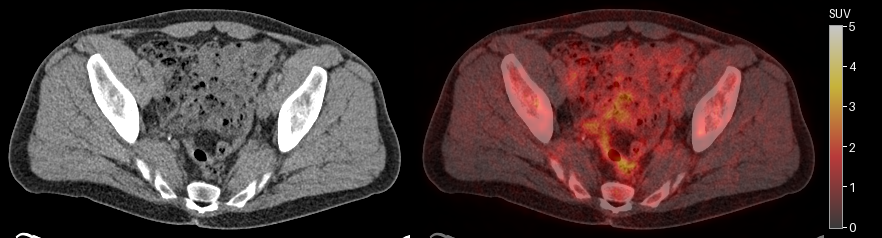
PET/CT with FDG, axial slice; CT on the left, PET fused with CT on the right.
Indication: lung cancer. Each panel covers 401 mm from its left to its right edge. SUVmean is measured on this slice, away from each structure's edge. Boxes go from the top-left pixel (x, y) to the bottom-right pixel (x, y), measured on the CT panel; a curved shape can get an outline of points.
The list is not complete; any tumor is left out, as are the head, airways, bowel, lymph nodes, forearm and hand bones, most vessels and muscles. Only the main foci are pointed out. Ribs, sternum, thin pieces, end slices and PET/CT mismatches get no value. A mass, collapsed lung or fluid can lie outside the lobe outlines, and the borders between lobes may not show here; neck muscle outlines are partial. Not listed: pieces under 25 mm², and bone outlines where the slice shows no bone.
Pelvis.
On this slice:
Left external iliac artery: (256, 87) to (264, 100)
Right external iliac artery: (155, 64) to (163, 74)
Left external iliac vein: (256, 96) to (269, 117)
Right iliac vein: (153, 76) to (163, 99)
Left gluteus maximus: outline (375, 155) (378, 168) (366, 182) (308, 192) (274, 205) (253, 206) (256, 198) (302, 170) (351, 164); SUVmean 0.4
Right gluteus maximus: (33, 141) to (157, 200); SUVmean 0.4
Left gluteus medius: (293, 76) to (377, 165); SUVmean 0.6
Right gluteus medius: (38, 67) to (118, 152); SUVmean 0.6
Left gluteus minimus: outline (336, 72) (344, 75) (340, 109) (321, 134) (308, 139) (324, 111) (328, 86); SUVmean 0.6
Right gluteus minimus: outline (71, 58) (80, 58) (90, 97) (106, 116) (112, 131) (94, 123) (74, 102) (68, 86) (67, 66); SUVmean 0.7
Left iliopsoas: (265, 47) to (332, 105); SUVmean 0.7
Right iliopsoas: (85, 36) to (152, 99); SUVmean 0.6
Left ilium: (278, 66) to (326, 151) and (261, 175) to (267, 185); SUVmean 1.4
Right ilium: (87, 53) to (138, 142) and (138, 161) to (147, 176); SUVmean 1.4
Sacrum: (185, 183) to (220, 212) and (225, 183) to (255, 206) and (155, 175) to (175, 197); SUVmean 1.3